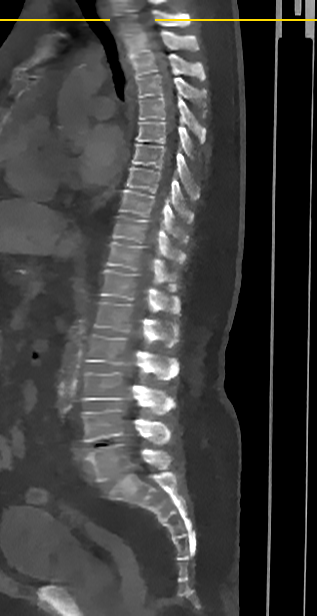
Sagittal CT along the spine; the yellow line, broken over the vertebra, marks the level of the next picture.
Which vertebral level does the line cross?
Level: T1.
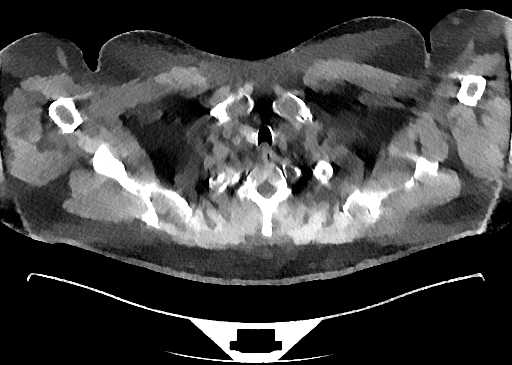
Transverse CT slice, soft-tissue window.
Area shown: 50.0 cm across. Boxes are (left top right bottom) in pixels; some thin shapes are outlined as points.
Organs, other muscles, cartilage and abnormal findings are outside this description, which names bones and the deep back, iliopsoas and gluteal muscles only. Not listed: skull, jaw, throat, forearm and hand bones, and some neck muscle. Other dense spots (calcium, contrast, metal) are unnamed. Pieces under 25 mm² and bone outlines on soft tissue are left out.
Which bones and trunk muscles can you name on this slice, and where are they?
| Structure | Location |
|---|---|
| T1 vertebra | (242 164 289 235) |
| left 1st rib | (312 162 331 184) |
| right 1st rib | (209 174 232 192) |
| left clavicle | (275 92 312 120) |
| right clavicle | (212 92 252 122) |
| left humerus | (461 72 487 103) |
| right humerus | (47 96 79 131) |
| left scapula | outline 416,158 436,164 436,175 421,175 405,193 398,187 392,196 385,195 375,218 357,205 350,207 349,215 345,212 348,199 355,193 387,193 394,186 404,187 416,174 |
| right scapula | outline 103,149 108,150 122,164 125,174 141,186 158,186 182,199 189,210 188,220 184,220 166,201 159,200 160,226 147,223 144,220 146,202 129,194 112,178 101,177 93,169 93,158 |
| left deep back muscles | (274 201 303 235) |
| right deep back muscles | (229 201 262 233) |